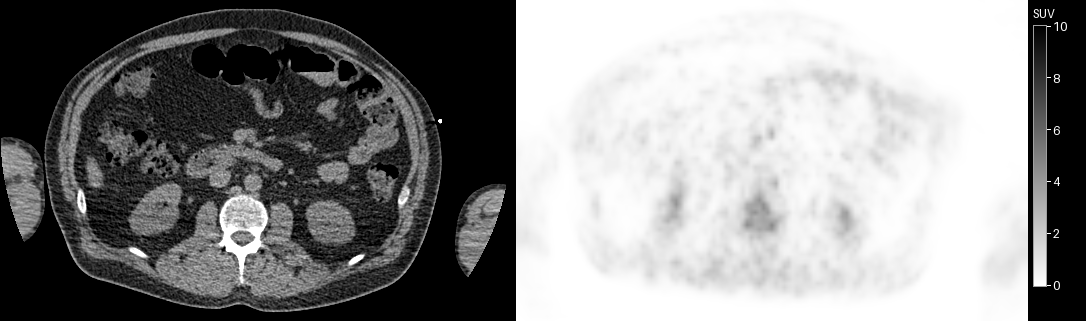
18F-FDG PET/CT, axial view; left: CT; right: PET, darker meaning more uptake.
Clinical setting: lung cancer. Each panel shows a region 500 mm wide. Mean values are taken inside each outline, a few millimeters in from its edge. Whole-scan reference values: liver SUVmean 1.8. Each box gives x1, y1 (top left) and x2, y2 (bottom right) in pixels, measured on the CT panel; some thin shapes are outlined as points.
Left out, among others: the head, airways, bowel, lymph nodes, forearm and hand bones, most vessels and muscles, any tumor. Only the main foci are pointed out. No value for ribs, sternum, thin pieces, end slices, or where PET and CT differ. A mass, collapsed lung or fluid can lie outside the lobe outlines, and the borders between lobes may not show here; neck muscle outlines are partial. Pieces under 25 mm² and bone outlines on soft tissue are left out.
Abdominal level.
Left kidney x1=306 y1=200 x2=354 y2=243: SUVmean 1.8, similar to the liver. The right kidney is at x1=131 y1=183 x2=180 y2=233, SUVmean 1.8, similar to the liver. Liver: x1=86 y1=157 x2=102 y2=187. Pancreas: x1=218 y1=143 x2=242 y2=155. The aorta is at x1=243 y1=173 x2=262 y2=192, SUVmean 1.7, similar to the liver. The inferior vena cava is at x1=209 y1=170 x2=230 y2=187, SUVmean 1.0, below the liver. The left deep back muscles are at x1=248 y1=253 x2=322 y2=295, SUVmean 1.2. Right deep back muscles x1=158 y1=251 x2=236 y2=293: SUVmean 1.4. The left psoas is at x1=269 y1=203 x2=291 y2=241, SUVmean 0.5. The right psoas is at x1=195 y1=203 x2=216 y2=239, SUVmean 1.0. Vertebra, x1=220 y1=196 x2=267 y2=281, SUVmean 3.1. The right ribs are at x1=78 y1=188 x2=85 y2=212 and x1=129 y1=247 x2=145 y2=255. Left ribs: x1=398 y1=197 x2=407 y2=204 and x1=349 y1=254 x2=364 y2=264.